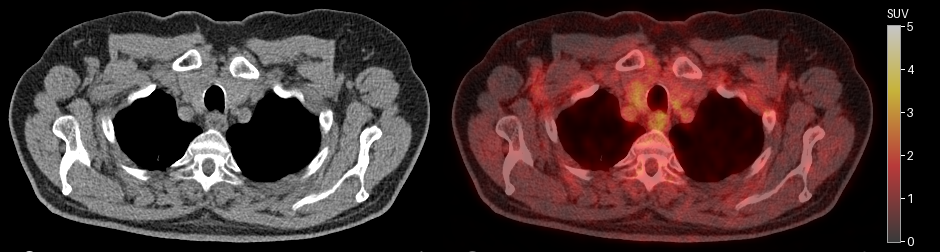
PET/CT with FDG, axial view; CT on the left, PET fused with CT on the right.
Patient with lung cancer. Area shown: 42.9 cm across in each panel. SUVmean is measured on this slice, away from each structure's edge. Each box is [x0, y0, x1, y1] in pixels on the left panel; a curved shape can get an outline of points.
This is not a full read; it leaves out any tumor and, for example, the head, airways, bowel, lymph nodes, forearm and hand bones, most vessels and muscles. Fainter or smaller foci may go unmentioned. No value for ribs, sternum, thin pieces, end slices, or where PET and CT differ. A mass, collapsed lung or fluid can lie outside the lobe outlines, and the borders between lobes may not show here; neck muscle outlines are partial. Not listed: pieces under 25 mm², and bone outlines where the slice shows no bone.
Chest.
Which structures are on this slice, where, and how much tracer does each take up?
Outlined structures:
- Left upper lobe: [227, 96, 319, 180]; SUVmean about 0.5
- Right upper lobe: [115, 92, 200, 169]; SUVmean about 0.5
- Left thyroid lobe: [217, 78, 244, 107]; SUVmean about 2.0
- Right thyroid lobe: [190, 75, 215, 109]; SUVmean about 2.3
- Left deep back muscles: [210, 182, 246, 208]; SUVmean about 1.1
- Right deep back muscles: [166, 179, 200, 204]; SUVmean about 1.1
- Left clavicle: [230, 57, 259, 78]; SUVmean about 1.4
- Right clavicle: [172, 50, 200, 70]; SUVmean about 1.2
- Left scapula: outline 372,126 377,127 381,135 368,149 369,162 363,179 367,197 361,201 356,199 362,183 357,175 352,174 324,200 296,207 301,200 329,190 343,177 357,161 361,133; SUVmean about 1.0
- Right scapula: [53, 116, 90, 194]; SUVmean about 0.9
- Vertebrae (parts of two levels): [190, 130, 228, 152] and [173, 155, 240, 189]; SUVmean about 1.9
- Right ribs: [129, 85, 154, 101] and [103, 121, 114, 141] and [172, 150, 191, 166] and [126, 167, 146, 180]
- Left ribs: [275, 87, 303, 101] and [320, 112, 331, 132] and [304, 148, 326, 177] and [227, 154, 239, 171]